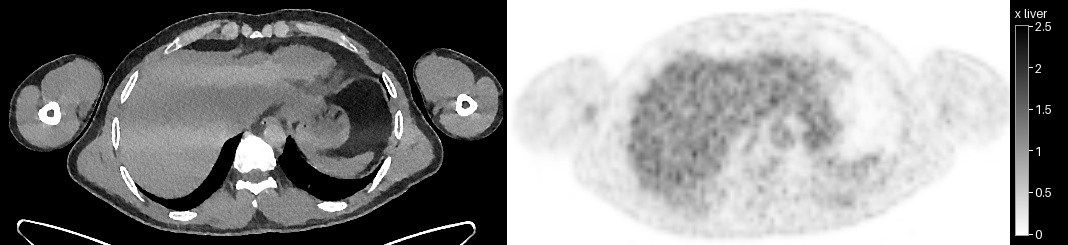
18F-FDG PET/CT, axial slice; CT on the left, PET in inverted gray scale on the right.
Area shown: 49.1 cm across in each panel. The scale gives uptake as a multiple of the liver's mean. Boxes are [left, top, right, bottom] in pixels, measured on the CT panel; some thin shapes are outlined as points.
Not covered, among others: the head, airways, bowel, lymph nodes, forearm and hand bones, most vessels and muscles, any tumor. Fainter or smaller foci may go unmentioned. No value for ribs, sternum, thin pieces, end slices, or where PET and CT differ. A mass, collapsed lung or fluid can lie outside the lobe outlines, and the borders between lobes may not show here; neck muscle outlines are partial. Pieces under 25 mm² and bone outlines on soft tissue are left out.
Level of the lung bases and upper abdomen.
Anatomy and uptake:
Liver: [120, 49, 322, 198]; here 1.0 times the whole liver's mean
Left lower lobe: outline 287,138 291,139 300,158 327,178 358,181 375,172 377,174 363,189 349,197 340,200 316,197 293,183 279,163; mean uptake 0.4 times the liver's
Right lower lobe: outline 238,135 228,172 205,200 189,209 177,210 147,197 179,201 196,192 212,174 224,144; mean uptake 0.4 times the liver's
Spleen: [310, 152, 375, 178]; mean uptake 0.7 times the liver's
Stomach: [295, 99, 351, 155]; mean uptake 0.7 times the liver's
Myocardium: [322, 68, 342, 84]
Right ventricle: [279, 47, 331, 79]; mean uptake 0.6 times the liver's
Aorta: [263, 124, 286, 146]; mean uptake 0.8 times the liver's
Inferior vena cava: [235, 116, 252, 131]
Left deep back muscles: [262, 191, 313, 219]; mean uptake 0.3 times the liver's
Right deep back muscles: [206, 191, 251, 221]; mean uptake 0.3 times the liver's
Left humerus: [456, 93, 477, 115]; mean uptake 0.1 times the liver's
Right humerus: [38, 101, 60, 124]; mean uptake 0.2 times the liver's
Sternum: [251, 32, 261, 37]
Vertebra: [235, 144, 275, 171] and [236, 179, 275, 194]
Right ribs: [163, 37, 179, 53] and [120, 73, 136, 102] and [112, 119, 119, 150] and [122, 168, 144, 201] and [171, 211, 197, 220]
Left ribs: [339, 36, 358, 52] and [383, 73, 396, 98] and [394, 111, 402, 138] and [368, 157, 390, 192] and [317, 202, 344, 211]